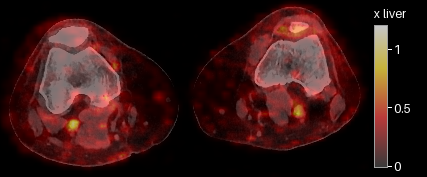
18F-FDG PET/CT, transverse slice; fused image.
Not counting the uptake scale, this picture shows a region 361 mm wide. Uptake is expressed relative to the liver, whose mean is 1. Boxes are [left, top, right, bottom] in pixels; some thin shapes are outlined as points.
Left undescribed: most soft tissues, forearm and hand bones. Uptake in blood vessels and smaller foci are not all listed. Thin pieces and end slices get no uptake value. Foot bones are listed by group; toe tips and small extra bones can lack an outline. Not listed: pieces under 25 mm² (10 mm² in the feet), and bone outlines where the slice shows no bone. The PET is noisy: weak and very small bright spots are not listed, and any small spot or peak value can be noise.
Knee region.
Left femur [254, 35, 331, 95]: mean uptake 0.1 times the liver's. Right femur [38, 46, 119, 112]: mean uptake 0.1 times the liver's. Left patella: [287, 19, 311, 32]. Right patella, [49, 24, 88, 48], mean uptake 0.2 times the liver's.